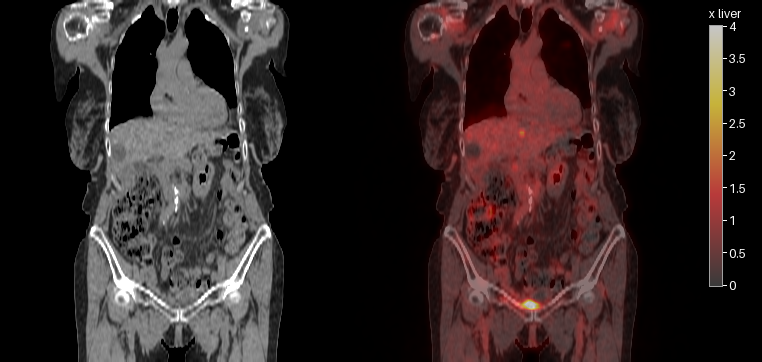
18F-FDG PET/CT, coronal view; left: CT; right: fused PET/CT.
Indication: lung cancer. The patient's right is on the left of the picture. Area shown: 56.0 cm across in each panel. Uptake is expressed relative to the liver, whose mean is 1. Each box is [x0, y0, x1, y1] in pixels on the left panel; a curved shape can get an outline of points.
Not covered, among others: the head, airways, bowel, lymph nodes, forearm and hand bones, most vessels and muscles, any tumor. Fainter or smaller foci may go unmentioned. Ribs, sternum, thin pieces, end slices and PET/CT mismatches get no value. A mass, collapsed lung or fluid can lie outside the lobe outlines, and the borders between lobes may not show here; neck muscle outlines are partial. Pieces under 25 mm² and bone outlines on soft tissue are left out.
The plane lies in the front part of the trunk.
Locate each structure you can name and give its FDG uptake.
[{"structure": "urinary bladder", "location": "[162, 296, 193, 305]", "uptake": "peak over 4 x liver, where the scale ends"}, {"structure": "liver", "location": "[110, 119, 215, 168]", "uptake": "mean uptake on this slice 1.0 times the whole liver's mean"}, {"structure": "right lower lobe", "location": "[116, 106, 151, 121]"}, {"structure": "right middle lobe", "location": "[110, 78, 154, 127]", "uptake": "mean uptake 0.3 times the liver's"}, {"structure": "left upper lobe", "location": "[185, 9, 236, 105]", "uptake": "mean uptake 0.2 times the liver's"}, {"structure": "right upper lobe", "location": "[113, 6, 164, 80]", "uptake": "mean uptake 0.2 times the liver's"}, {"structure": "pancreas", "location": "[152, 159, 191, 180]", "uptake": "mean uptake 0.9 times the liver's"}, {"structure": "stomach", "location": "[193, 137, 214, 155]"}, {"structure": "myocardium", "location": "outline 192,87 213,87 214,90 217,90 226,106 227,118 224,124 220,124 219,127 207,127 206,124 200,124 199,121 193,118 185,102 185,97"}, {"structure": "right atrium", "location": "[149, 84, 172, 118]", "uptake": "mean uptake 0.8 times the liver's"}, {"structure": "left ventricle", "location": "[195, 90, 222, 124]", "uptake": "mean uptake 0.6 times the liver's"}, {"structure": "right ventricle", "location": "[170, 100, 201, 127]", "uptake": "mean uptake 0.7 times the liver's"}, {"structure": "aorta", "location": "[157, 37, 187, 96] and [173, 187, 179, 208]", "uptake": "mean uptake 0.8 times the liver's"}, {"structure": "left iliac artery", "location": "[212, 268, 215, 274]"}, {"structure": "right common iliac artery", "location": "[160, 206, 175, 224]"}, {"structure": "right iliac artery", "location": "[141, 268, 144, 274]"}, {"structure": "left external iliac or femoral vein", "location": "[211, 271, 216, 280]"}, {"structure": "right external iliac or femoral vein", "location": "[140, 275, 143, 280]"}, {"structure": "main pulmonary artery", "location": "[176, 59, 195, 89]", "uptake": "mean uptake 0.8 times the liver's"}, {"structure": "left gluteus medius", "location": "[256, 243, 271, 292]", "uptake": "mean uptake 0.3 times the liver's"}, {"structure": "right gluteus medius", "location": "[87, 250, 99, 292]", "uptake": "mean uptake 0.4 times the liver's"}, {"structure": "left gluteus minimus", "location": "[248, 253, 259, 295]", "uptake": "mean uptake 0.3 times the liver's"}, {"structure": "right gluteus minimus", "location": "[97, 243, 108, 289]", "uptake": "mean uptake 0.4 times the liver's"}, {"structure": "left iliopsoas", "location": "[217, 250, 246, 280] and [230, 303, 246, 320]", "uptake": "mean uptake 0.3 times the liver's"}, {"structure": "right iliopsoas", "location": "outline 113,250 116,250 118,255 126,259 130,265 136,265 139,275 137,283 128,280 and [110, 309, 126, 320]", "uptake": "mean uptake 0.4 times the liver's"}, {"structure": "left ilium, acetabulum and pubic bone", "location": "outline 261,225 266,225 270,231 270,236 267,236 266,239 259,243 246,268 242,283 239,283 238,286 231,286 224,299 220,299 219,302 209,302 203,308 197,308 194,305 192,311 195,314 189,320 180,320 181,309 187,309 193,303 197,303 201,296 204,293 208,293 212,287 216,287 217,284 223,284 224,281 229,281 233,277 234,271 237,270 240,262 250,249 251,243", "uptake": "mean uptake 0.4 times the liver's"}, {"structure": "right ilium, acetabulum and pubic bone", "location": "outline 94,225 102,231 124,277 128,281 132,281 133,284 139,284 148,293 153,293 157,300 161,300 170,309 175,309 178,312 178,320 170,320 160,308 154,308 153,305 135,302 130,292 122,289 121,286 117,286 113,280 111,265 105,250 100,246 98,240 91,236 90,231", "uptake": "mean uptake 0.6 times the liver's"}, {"structure": "left clavicle", "location": "[232, 0, 263, 8]"}, {"structure": "right clavicle", "location": "[87, 0, 112, 11]"}, {"structure": "left femur", "location": "[229, 290, 239, 302]"}, {"structure": "right femur", "location": "[114, 290, 129, 305]"}, {"structure": "left humerus", "location": "[267, 19, 271, 24]"}, {"structure": "right humerus", "location": "[64, 12, 93, 40]", "uptake": "mean uptake 0.3 times the liver's"}, {"structure": "left scapula", "location": "[242, 9, 249, 24]"}, {"structure": "right scapula", "location": "[91, 12, 109, 24] and [72, 3, 86, 11]"}, {"structure": "vertebra", "location": "[168, 0, 177, 5]"}, {"structure": "right ribs", "location": "[132, 16, 140, 24] and [111, 59, 114, 68] and [109, 81, 111, 93] and [108, 103, 110, 111] and [105, 119, 108, 133] and [105, 140, 110, 155]"}, {"structure": "left ribs", "location": "[205, 16, 214, 24] and [226, 37, 228, 43] and [234, 62, 236, 71] and [235, 84, 238, 93] and [238, 106, 241, 114] and [239, 119, 244, 133] and [243, 140, 246, 158]"}]
Increased uptake in or close to the urinary bladder lies at [166, 300, 185, 308]; peak over 4 x liver, where the scale ends.
There is also increased uptake at [166, 131, 169, 133] (peak uptake 2.2 times the liver's mean).